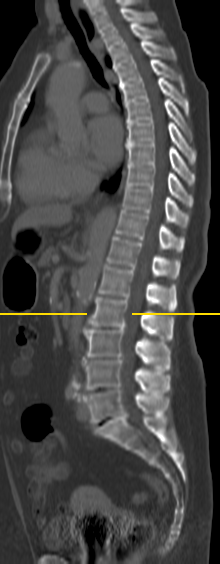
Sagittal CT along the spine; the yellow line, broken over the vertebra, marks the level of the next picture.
The slice is at L2.
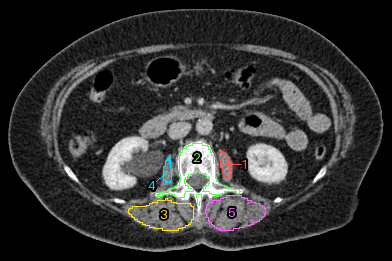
Transverse CT slice, soft-tissue window.
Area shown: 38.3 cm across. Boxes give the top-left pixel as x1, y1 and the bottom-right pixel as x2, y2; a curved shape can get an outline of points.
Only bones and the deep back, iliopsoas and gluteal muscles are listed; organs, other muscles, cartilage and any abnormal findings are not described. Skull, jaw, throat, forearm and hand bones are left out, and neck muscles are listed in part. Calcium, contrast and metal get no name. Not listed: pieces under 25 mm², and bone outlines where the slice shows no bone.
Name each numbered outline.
1: left psoas
2: L2 vertebra
3: right deep back muscles
4: right psoas
5: left deep back muscles
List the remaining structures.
Left 11th rib: x1=314 y1=169 x2=325 y2=182
Right 11th rib: x1=65 y1=168 x2=78 y2=182
Right 12th rib: x1=115 y1=198 x2=125 y2=202